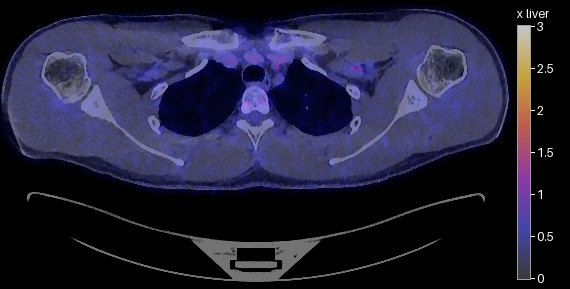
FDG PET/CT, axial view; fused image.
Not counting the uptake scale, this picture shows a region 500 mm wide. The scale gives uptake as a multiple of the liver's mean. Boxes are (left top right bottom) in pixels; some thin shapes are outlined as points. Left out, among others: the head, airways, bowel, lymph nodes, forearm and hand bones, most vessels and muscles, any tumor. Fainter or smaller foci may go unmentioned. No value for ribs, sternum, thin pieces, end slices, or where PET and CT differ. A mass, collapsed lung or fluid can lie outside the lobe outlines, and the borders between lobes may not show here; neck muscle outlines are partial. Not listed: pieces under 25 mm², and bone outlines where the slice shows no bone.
The slice passes through the chest.
The left upper lobe is at (269 59 352 135), mean uptake 0.2 times the liver's. The right upper lobe is at (158 61 244 135), mean uptake 0.2 times the liver's. Left deep back muscles (260 131 290 159): mean uptake 0.3 times the liver's. Right deep back muscles, (220 131 251 162), mean uptake 0.3 times the liver's. The left clavicle is at (270 28 323 50), mean uptake 0.4 times the liver's. Right clavicle, (183 30 238 49), mean uptake 0.4 times the liver's. Left humerus (418 45 466 95): mean uptake 0.2 times the liver's. Right humerus, (41 51 89 101), mean uptake 0.1 times the liver's. Left scapula outline 411,81 417,82 426,93 426,104 417,112 399,118 375,143 357,155 332,164 336,157 341,159 357,153 390,126: mean uptake 0.4 times the liver's. Right scapula outline 95,85 116,124 146,147 182,160 182,166 147,152 119,127 81,109 83,97: mean uptake 0.3 times the liver's. Vertebrae (parts of two levels), (241 88 269 113) and (262 119 271 123) and outline 238,122 246,124 250,128 260,128 262,124 272,122 272,126 265,130 258,139 257,153 253,152 252,140 244,130 238,127 236,124, mean uptake 0.7 times the liver's. Right ribs at (186 59 207 76) and (151 83 166 98) and (149 115 159 133) and (201 131 217 141). The left ribs are at (301 57 325 74) and (346 86 359 98) and (351 117 360 133).